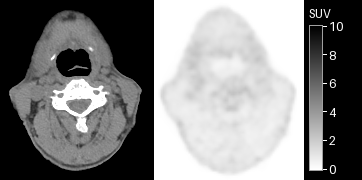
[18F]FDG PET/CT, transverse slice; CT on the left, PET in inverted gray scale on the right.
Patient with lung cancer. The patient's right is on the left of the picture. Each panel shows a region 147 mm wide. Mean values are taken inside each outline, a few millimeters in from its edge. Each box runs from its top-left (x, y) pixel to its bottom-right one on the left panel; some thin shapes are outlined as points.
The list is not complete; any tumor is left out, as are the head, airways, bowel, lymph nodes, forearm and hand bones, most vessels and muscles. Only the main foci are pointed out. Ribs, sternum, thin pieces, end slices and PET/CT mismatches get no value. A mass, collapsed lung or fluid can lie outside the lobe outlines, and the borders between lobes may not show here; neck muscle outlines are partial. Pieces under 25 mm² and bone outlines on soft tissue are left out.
The slice passes through the middle of the neck.
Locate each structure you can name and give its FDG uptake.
Cervical vertebrae (parts of two levels) (52, 80) to (105, 115) and (76, 118) to (86, 131): SUVmean 1.8.